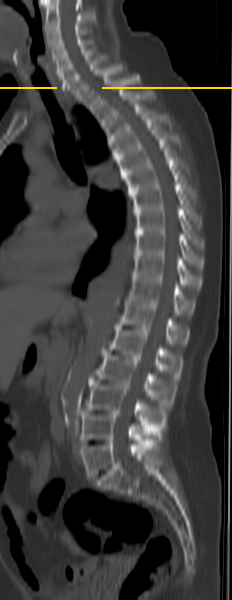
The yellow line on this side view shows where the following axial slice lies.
The line crosses the C7 vertebral body.
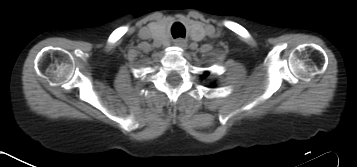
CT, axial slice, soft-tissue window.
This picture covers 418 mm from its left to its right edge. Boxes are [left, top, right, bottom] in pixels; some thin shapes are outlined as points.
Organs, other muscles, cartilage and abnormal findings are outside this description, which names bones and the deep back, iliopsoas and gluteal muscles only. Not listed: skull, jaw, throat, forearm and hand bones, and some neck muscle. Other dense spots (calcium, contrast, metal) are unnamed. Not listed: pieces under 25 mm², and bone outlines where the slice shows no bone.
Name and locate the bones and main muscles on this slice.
Anatomy:
- Part of C6: [166, 47, 179, 50]
- C7 vertebra: [161, 51, 186, 68]
- Part of T1: [142, 67, 191, 101]
- Part of T2: [189, 90, 201, 99] and [145, 91, 152, 96]
- Left clavicle: [227, 23, 250, 38]
- Right clavicle: [108, 28, 126, 44]
- Left humerus: [288, 44, 327, 80]
- Right humerus: [35, 46, 74, 85]
- Left scapula: outline 280,45 285,46 279,52 279,57 287,61 297,80 290,82 283,79 279,88 268,97 249,108 236,111 224,122 221,121 220,115 228,115 263,92 267,77 265,61 269,53
- Right scapula: outline 76,68 90,78 94,90 110,110 120,116 132,115 135,122 132,124 136,124 136,127 129,129 120,126 81,99 77,87 64,87 62,85 73,75 and [74, 50, 83, 57]
- Left deep back muscles: [177, 94, 199, 119]
- Right deep back muscles: [149, 89, 167, 117]
- Right rib: [133, 68, 157, 77]
- Left ribs: [190, 65, 223, 74] and [196, 84, 230, 97]